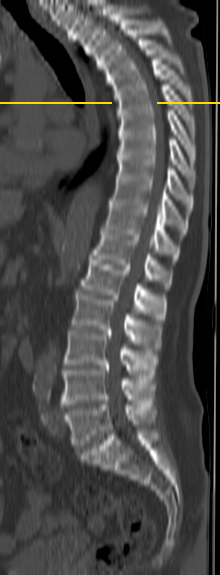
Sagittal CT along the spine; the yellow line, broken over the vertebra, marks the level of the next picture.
The line crosses the T6 vertebral body.
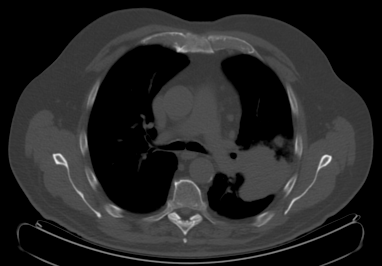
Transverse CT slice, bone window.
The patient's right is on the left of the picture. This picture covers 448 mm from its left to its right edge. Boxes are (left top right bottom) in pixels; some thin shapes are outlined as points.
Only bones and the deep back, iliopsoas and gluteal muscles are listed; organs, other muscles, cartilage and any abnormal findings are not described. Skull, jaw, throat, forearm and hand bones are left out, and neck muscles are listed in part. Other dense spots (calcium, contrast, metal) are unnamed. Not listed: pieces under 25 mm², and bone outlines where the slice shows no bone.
| Structure | Location |
|---|---|
| T6 vertebra | (172 180 202 210) and outline 169,215 181,221 191,221 199,218 201,218 201,220 184,234 180,228 169,219 |
| part of T7 | (190 214 200 219) and (170 212 179 219) |
| left 2nd rib | (253 51 260 58) |
| left 3rd rib | (287 85 297 115) |
| left 4th rib | (295 135 301 157) |
| left 5th rib | (284 176 296 196) |
| left 6th rib | (253 212 273 226) |
| left 7th rib | (202 209 222 224) |
| right 3rd rib | (87 81 98 108) |
| right 4th rib | (80 132 87 155) |
| right 5th rib | (86 169 97 189) |
| right 6th rib | (105 204 122 217) |
| right 7th rib | (142 203 171 222) |
| sternum | (176 33 213 53) |
| left scapula | outline 325,154 330,155 331,160 318,171 313,183 292,203 285,213 292,199 301,194 312,182 318,163 |
| right scapula | outline 55,153 60,153 66,159 72,182 86,201 100,214 100,217 75,190 66,168 54,161 52,156 |
| left deep back muscles | (190 224 222 241) |
| right deep back muscles | (148 222 180 239) |